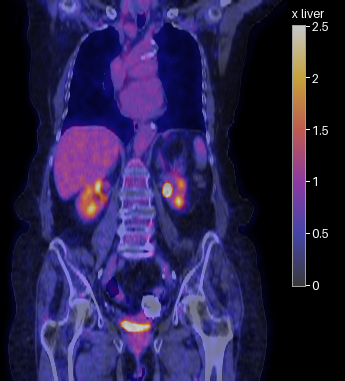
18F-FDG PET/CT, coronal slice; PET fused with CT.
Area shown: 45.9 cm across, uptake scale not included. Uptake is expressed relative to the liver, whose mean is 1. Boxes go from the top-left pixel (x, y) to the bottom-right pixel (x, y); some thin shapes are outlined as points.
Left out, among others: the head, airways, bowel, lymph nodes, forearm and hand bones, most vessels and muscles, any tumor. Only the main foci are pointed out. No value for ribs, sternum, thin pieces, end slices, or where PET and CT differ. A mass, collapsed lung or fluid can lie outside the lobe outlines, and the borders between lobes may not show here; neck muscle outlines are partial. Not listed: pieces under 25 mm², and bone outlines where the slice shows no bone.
The plane lies in the middle of the trunk.
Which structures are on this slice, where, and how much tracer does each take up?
[{"structure": "left adrenal", "location": "(156, 153) to (162, 168)"}, {"structure": "right adrenal", "location": "(108, 156) to (116, 174)"}, {"structure": "bladder", "location": "(144, 319) to (149, 327) and (124, 325) to (128, 327) and (119, 322) to (122, 324)"}, {"structure": "left kidney", "location": "(160, 175) to (186, 208)", "uptake": "about 1.4 x liver"}, {"structure": "right kidney", "location": "(75, 181) to (109, 221)", "uptake": "about 1.6 x liver"}, {"structure": "liver", "location": "(53, 125) to (118, 199)", "uptake": "mean uptake on this slice 1.0 times the whole liver's mean"}, {"structure": "lower lobe of the left lung", "location": "(157, 100) to (205, 130)", "uptake": "about 0.3 x liver"}, {"structure": "lower lobe of the right lung", "location": "(62, 100) to (132, 140)", "uptake": "about 0.4 x liver"}, {"structure": "middle lobe of the right lung", "location": "(69, 75) to (112, 111)", "uptake": "about 0.3 x liver"}, {"structure": "upper lobe of the left lung", "location": "(154, 25) to (201, 105)", "uptake": "about 0.3 x liver"}, {"structure": "upper lobe of the right lung", "location": "(73, 28) to (118, 77)", "uptake": "about 0.3 x liver"}, {"structure": "pancreas", "location": "(176, 166) to (184, 174)"}, {"structure": "spleen", "location": "(193, 137) to (205, 168) and (163, 131) to (168, 136)", "uptake": "about 0.7 x liver"}, {"structure": "left lobe of the thyroid", "location": "(147, 16) to (148, 21)"}, {"structure": "right lobe of the thyroid", "location": "(128, 3) to (134, 18)"}, {"structure": "left atrium", "location": "(122, 81) to (159, 118)", "uptake": "about 0.8 x liver"}, {"structure": "aorta", "location": "(133, 125) to (156, 155) and (127, 44) to (153, 65)", "uptake": "about 0.8 x liver"}, {"structure": "left iliac artery", "location": "(172, 272) to (175, 280)"}, {"structure": "right iliac artery", "location": "(98, 269) to (101, 280)"}, {"structure": "left iliac vein", "location": "outline (156, 253) (161, 256) (164, 262) (166, 262) (168, 271) (172, 278) (172, 283) (168, 283) (166, 280) (163, 269) (160, 268) (160, 265) (156, 261)"}, {"structure": "right iliac vein", "location": "(102, 253) to (115, 283)"}, {"structure": "pulmonary artery", "location": "(129, 62) to (155, 77)", "uptake": "about 0.9 x liver"}, {"structure": "left gluteus medius", "location": "(212, 244) to (237, 308)", "uptake": "about 0.3 x liver"}, {"structure": "right gluteus medius", "location": "(36, 253) to (56, 324)", "uptake": "about 0.4 x liver"}, {"structure": "left gluteus minimus", "location": "(204, 269) to (219, 311)"}, {"structure": "right gluteus minimus", "location": "(52, 269) to (69, 318)"}, {"structure": "left psoas muscle", "location": "outline (154, 187) (156, 187) (165, 214) (173, 225) (176, 243) (180, 247) (181, 255) (176, 255) (161, 236) (157, 206) (154, 202)", "uptake": "about 0.3 x liver"}, {"structure": "left iliopsoas muscle", "location": "(183, 247) to (202, 274)"}, {"structure": "right iliopsoas muscle", "location": "outline (114, 187) (117, 187) (118, 206) (115, 230) (110, 246) (98, 268) (93, 272) (92, 280) (89, 283) (83, 274) (83, 269) (85, 268) (83, 262) (79, 261) (77, 268) (75, 268) (70, 256) (76, 250) (85, 250) (86, 253) (93, 255) (92, 240) (94, 231) (108, 208)", "uptake": "about 0.5 x liver"}, {"structure": "left iliac bone and acetabulum", "location": "outline (209, 231) (212, 234) (216, 234) (218, 243) (214, 243) (211, 247) (211, 252) (205, 265) (202, 281) (203, 302) (190, 302) (185, 308) (181, 308) (177, 315) (177, 324) (173, 324) (174, 306) (184, 278) (201, 261) (203, 240) (205, 234) (208, 234)", "uptake": "about 0.4 x liver"}, {"structure": "left ischiopubic ramus", "location": "(153, 337) to (161, 352)"}, {"structure": "right iliac bone and acetabulum", "location": "outline (56, 237) (61, 240) (65, 247) (69, 264) (72, 265) (73, 269) (77, 269) (87, 281) (101, 315) (101, 327) (97, 324) (95, 315) (90, 314) (87, 308) (76, 308) (75, 305) (69, 305) (70, 287) (65, 272) (61, 268) (54, 250) (49, 249) (51, 240) (55, 240)", "uptake": "about 0.5 x liver"}, {"structure": "right ischiopubic ramus", "location": "(113, 340) to (122, 352)"}, {"structure": "sacrum", "location": "(123, 253) to (149, 258)"}, {"structure": "left clavicle", "location": "(168, 9) to (176, 18)"}, {"structure": "right clavicle", "location": "(106, 9) to (115, 18)"}, {"structure": "left femur", "location": "(180, 300) to (231, 380)", "uptake": "about 0.3 x liver"}, {"structure": "right femur", "location": "(41, 306) to (94, 380)", "uptake": "about 0.3 x liver"}, {"structure": "left humerus", "location": "(209, 9) to (219, 21) and (220, 0) to (230, 5)"}, {"structure": "right humerus", "location": "(61, 0) to (75, 11)"}, {"structure": "vertebrae (parts of five levels)", "location": "(125, 159) to (145, 171) and (122, 175) to (148, 193) and (119, 197) to (151, 211) and (120, 212) to (152, 230) and (119, 231) to (151, 249)", "uptake": "about 0.7 x liver"}, {"structure": "right ribs", "location": "(97, 25) to (106, 30) and (68, 72) to (71, 77) and (66, 84) to (69, 90) and (65, 94) to (69, 102) and (62, 109) to (66, 118) and (56, 131) to (60, 140) and (49, 156) to (51, 165)"}, {"structure": "left ribs", "location": "(172, 22) to (180, 30) and (202, 59) to (205, 65) and (202, 72) to (205, 77) and (202, 81) to (205, 90) and (202, 94) to (205, 102) and (203, 109) to (205, 121) and (206, 131) to (209, 143) and (210, 156) to (212, 161)"}]
On PET there is increased uptake at (122, 322) to (149, 330), in or next to the bladder (peak above the display maximum of 2.5 x liver). Increased uptake in or close to the left kidney lies at (163, 184) to (171, 196) and (176, 197) to (181, 205); brightest of these: peak above the display maximum of 2.5 x liver. On PET there is increased uptake at (88, 203) to (94, 211) and (95, 181) to (100, 193), in or next to the right kidney (brightest of these: peak above the display maximum of 2.5 x liver).